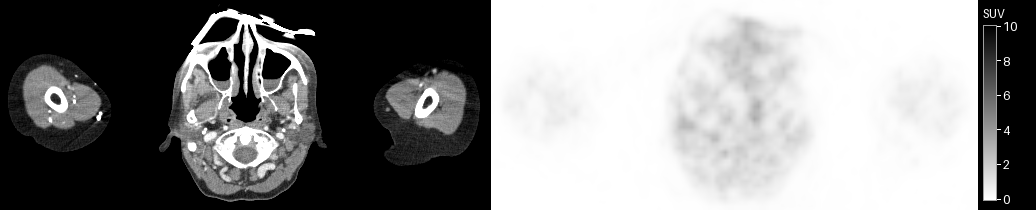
PET/CT with FDG, axial slice; left: CT; right: PET, darker meaning more uptake.
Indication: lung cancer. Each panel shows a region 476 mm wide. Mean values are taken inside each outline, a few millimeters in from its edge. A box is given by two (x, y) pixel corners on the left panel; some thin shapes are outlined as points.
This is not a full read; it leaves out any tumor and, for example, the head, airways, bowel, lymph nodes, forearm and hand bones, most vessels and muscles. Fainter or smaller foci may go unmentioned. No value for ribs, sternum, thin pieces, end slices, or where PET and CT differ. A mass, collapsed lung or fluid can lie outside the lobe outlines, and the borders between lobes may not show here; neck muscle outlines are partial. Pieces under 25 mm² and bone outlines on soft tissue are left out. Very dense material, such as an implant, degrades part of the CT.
Level of the upper cervical spine.
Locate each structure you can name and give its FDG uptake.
Outlined structures:
Left humerus: (415, 88)-(438, 118); SUVmean 0.7
Right humerus: (45, 86)-(67, 114); SUVmean 0.6
Cervical vertebrae (parts of two levels): outline (244, 126) (263, 131) (277, 142) (268, 143) (270, 148) (277, 145) (257, 164) (252, 163) (261, 153) (251, 133) (239, 133) (229, 153) (240, 165) (221, 155) (221, 145) (215, 146) (219, 151) (213, 147) (223, 134) and (241, 134)-(249, 144); SUVmean 1.9
A focus of increased uptake lies at the level of the upper neck, left of the midline, in front of the spine, at (261, 102)-(268, 121); peak SUV 3.3 in this picture.